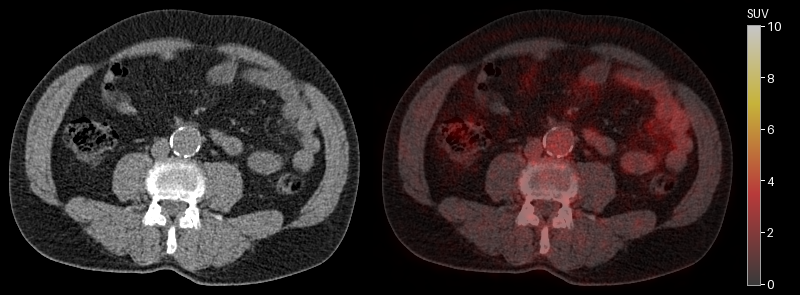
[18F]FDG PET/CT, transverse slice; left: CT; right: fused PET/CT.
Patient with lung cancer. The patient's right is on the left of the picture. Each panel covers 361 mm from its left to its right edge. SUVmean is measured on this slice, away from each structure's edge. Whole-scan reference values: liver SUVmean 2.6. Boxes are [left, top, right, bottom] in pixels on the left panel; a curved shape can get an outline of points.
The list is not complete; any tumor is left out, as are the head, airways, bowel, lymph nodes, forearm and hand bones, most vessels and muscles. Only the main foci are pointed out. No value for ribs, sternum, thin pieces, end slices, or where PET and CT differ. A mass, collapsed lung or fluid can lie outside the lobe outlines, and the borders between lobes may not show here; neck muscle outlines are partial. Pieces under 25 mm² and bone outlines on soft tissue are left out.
Abdominal level.
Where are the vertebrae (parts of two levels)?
At [143, 163, 204, 227] and [150, 213, 165, 224] and [213, 214, 221, 219] and [180, 216, 192, 227] and [166, 228, 176, 253].
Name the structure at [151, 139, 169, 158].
Inferior vena cava, SUVmean about 1.6, below the liver.
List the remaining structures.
Left deep back muscles: [180, 220, 244, 267]; SUVmean about 0.7
Right deep back muscles: [91, 216, 162, 261]; SUVmean about 0.7
Right psoas: [113, 153, 149, 199]; SUVmean about 0.8
Aorta: [170, 127, 201, 155]; SUVmean about 2.2, below the liver
Left psoas: [206, 163, 241, 209]; SUVmean about 0.8